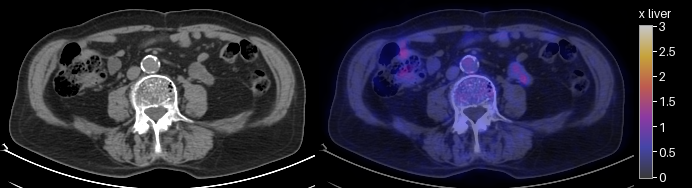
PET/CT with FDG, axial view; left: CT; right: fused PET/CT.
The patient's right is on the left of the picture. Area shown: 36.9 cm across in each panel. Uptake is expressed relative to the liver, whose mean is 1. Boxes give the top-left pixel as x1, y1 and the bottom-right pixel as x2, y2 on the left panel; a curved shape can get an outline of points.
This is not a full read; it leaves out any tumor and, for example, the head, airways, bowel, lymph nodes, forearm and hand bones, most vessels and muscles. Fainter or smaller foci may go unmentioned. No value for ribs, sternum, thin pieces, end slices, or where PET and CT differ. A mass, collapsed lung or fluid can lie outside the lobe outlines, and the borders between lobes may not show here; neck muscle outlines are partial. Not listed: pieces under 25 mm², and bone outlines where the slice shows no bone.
The slice passes through the abdomen.
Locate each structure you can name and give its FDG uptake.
On this slice:
Aorta: x1=141 y1=55 x2=159 y2=70; about 0.8 x liver
IVC: x1=126 y1=66 x2=140 y2=79
Left paraspinal muscles: x1=163 y1=126 x2=210 y2=162; about 0.3 x liver
Right paraspinal muscles: x1=105 y1=134 x2=152 y2=164; about 0.4 x liver
Left psoas muscle: x1=183 y1=82 x2=205 y2=116; about 0.3 x liver
Right psoas muscle: x1=109 y1=87 x2=128 y2=120; about 0.3 x liver
Vertebrae (parts of two levels): x1=132 y1=75 x2=191 y2=149 and x1=159 y1=122 x2=166 y2=129 and x1=139 y1=123 x2=148 y2=133; about 0.7 x liver